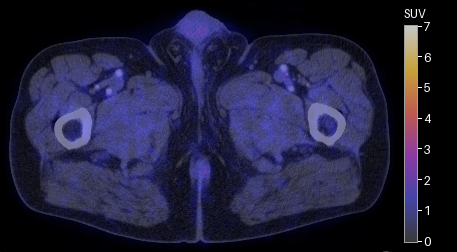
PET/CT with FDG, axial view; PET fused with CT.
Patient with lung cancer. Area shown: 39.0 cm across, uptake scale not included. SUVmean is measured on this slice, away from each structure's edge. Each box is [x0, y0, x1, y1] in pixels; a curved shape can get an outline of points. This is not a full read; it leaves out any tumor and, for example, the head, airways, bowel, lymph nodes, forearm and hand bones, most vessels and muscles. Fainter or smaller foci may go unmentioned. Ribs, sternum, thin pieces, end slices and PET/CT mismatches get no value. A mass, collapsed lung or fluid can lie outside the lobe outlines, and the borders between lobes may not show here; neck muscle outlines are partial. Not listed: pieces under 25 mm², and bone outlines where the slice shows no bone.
Level of the upper thighs, below the pelvic bones.
Left gluteus maximus, [236, 157, 355, 219], SUVmean about 0.5. Right gluteus maximus [45, 163, 164, 222]: SUVmean about 0.6. Left femur, [308, 103, 345, 144], SUVmean about 0.9. The right femur is at [55, 107, 91, 148], SUVmean about 0.8.